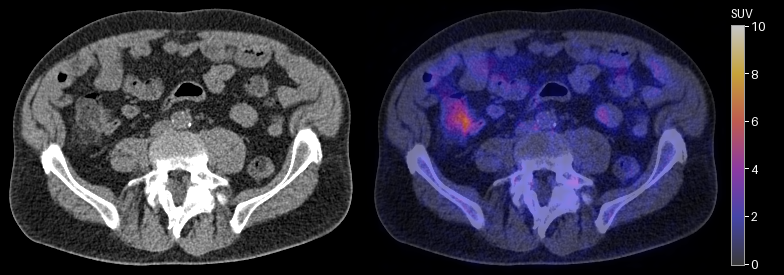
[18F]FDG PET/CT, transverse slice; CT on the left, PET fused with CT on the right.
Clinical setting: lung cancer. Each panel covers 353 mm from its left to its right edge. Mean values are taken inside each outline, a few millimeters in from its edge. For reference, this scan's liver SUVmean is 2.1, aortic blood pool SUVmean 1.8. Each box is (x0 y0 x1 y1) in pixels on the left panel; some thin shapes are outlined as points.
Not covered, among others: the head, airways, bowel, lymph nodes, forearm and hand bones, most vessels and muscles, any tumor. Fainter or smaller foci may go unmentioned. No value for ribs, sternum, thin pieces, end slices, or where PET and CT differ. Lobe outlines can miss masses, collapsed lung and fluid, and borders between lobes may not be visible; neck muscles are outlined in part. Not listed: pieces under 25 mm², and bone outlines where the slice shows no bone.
The slice passes through the pelvis.
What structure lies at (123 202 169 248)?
Right deep back muscles, SUVmean about 0.9.
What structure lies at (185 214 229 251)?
Left deep back muscles, SUVmean about 0.8.
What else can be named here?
Left gluteus medius: outline 313,165 316,169 315,185 301,204 275,218 250,224 251,215 257,208; SUVmean about 0.9
Left common iliac artery: (182 115 192 127)
Right iliacus: (77 177 112 197)
Right ilium: outline 50,143 59,146 67,170 80,186 115,206 118,227 111,228 93,205 74,193 53,171 46,173 40,155; SUVmean about 1.9
Left iliacus: outline 290,145 289,164 283,176 266,190 252,196 243,196 243,191 263,186 279,173
Left psoas: (205 129 242 171); SUVmean about 1.1
Left ilium: outline 300,128 309,128 315,134 321,157 311,162 278,193 257,205 236,233 230,224 236,206 270,191 284,179 291,164 294,137; SUVmean about 1.7
Right psoas: (113 138 147 170); SUVmean about 1.2
Right gluteus medius: outline 50,175 92,206 101,221 96,224 85,221 63,207 46,188 45,178; SUVmean about 0.8
Vertebra: outline 200,152 206,154 207,170 226,180 226,184 195,191 209,210 190,216 176,236 174,225 170,227 170,217 160,204 160,189 154,185 147,191 144,181 133,185 128,183 156,169 156,160 166,160 174,155 193,157; SUVmean about 1.9
Right common iliac artery: (171 114 181 125)
There is also increased uptake at (85 104 106 133) (peak SUV 6.5 in this picture), outside the named organs.